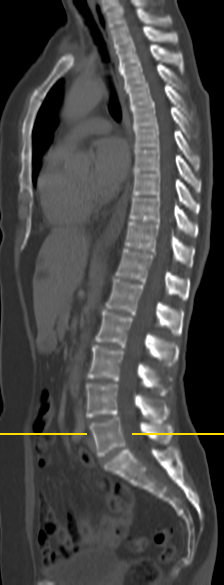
The yellow line on this side view shows where the following axial slice lies.
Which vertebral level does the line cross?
The slice is at L5.
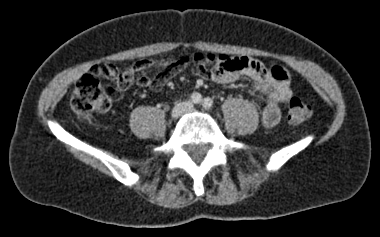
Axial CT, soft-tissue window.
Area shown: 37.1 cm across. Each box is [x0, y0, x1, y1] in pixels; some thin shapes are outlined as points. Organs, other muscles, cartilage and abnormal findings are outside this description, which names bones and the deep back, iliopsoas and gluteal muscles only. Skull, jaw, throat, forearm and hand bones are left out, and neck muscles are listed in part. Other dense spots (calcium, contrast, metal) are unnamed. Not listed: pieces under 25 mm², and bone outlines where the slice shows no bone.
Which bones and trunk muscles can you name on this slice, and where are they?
Labeled structures:
- L5 vertebra: outline 191,113 209,116 228,141 241,144 234,149 224,149 220,144 216,146 214,141 178,145 178,149 184,151 198,168 215,148 224,161 213,164 204,173 201,194 196,194 195,179 189,172 183,167 171,166 178,151 156,149 170,140 182,116
- Left ilium: outline 307,136 312,136 312,140 303,149 298,150 277,169 267,169 270,156 276,151
- Right ilium: outline 48,119 57,122 84,144 127,164 138,176 137,181 130,186 122,183 103,161 56,137 48,126
- Left deep back muscles: [207, 167, 260, 203]
- Right deep back muscles: [141, 165, 192, 206]
- Right gluteus medius: outline 65,145 98,159 106,165 109,174 101,174 74,160 65,152
- Left psoas: [222, 98, 257, 134]
- Right psoas: [131, 107, 167, 137]